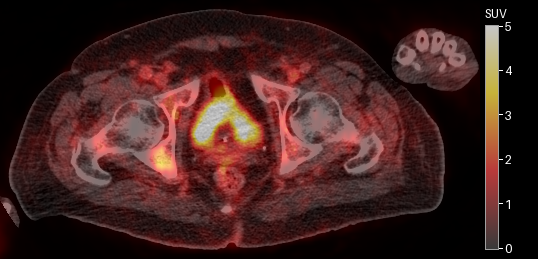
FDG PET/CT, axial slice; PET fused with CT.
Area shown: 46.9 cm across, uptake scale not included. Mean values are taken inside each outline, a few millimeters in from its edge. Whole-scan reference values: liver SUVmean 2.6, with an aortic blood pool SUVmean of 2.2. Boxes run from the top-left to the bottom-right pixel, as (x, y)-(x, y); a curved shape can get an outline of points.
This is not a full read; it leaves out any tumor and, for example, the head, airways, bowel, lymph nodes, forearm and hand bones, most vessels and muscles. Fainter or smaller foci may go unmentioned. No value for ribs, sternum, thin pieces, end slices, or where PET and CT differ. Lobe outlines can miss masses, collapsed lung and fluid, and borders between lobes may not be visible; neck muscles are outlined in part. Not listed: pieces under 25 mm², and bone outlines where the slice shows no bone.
The slice passes through the pelvis.
On this slice:
- Urinary bladder: (191, 95)-(263, 148); peak above SUV 5, the top of the scale
- Left femoral artery: (300, 62)-(310, 72)
- Right femoral artery: (140, 67)-(151, 78)
- Left femoral vein: (286, 69)-(299, 81)
- Right femoral vein: (154, 72)-(167, 84)
- Left gluteus maximus: (256, 166)-(399, 220); SUVmean 0.5
- Right gluteus maximus: (86, 182)-(204, 223); SUVmean 0.5
- Left iliopsoas: (314, 67)-(348, 98); SUVmean 0.6
- Right iliopsoas: (105, 76)-(141, 98); SUVmean 0.7
- Left acetabulum, superior pubic ramus and ischium: outline (249, 73) (299, 89) (299, 94) (285, 110) (285, 121) (300, 136) (321, 145) (318, 154) (284, 174) (280, 174) (282, 139) (279, 115) (254, 91); SUVmean 1.3
- Right acetabulum, superior pubic ramus and ischium: outline (194, 79) (199, 79) (198, 95) (175, 116) (176, 175) (166, 178) (149, 168) (134, 153) (155, 144) (168, 131) (168, 118) (152, 96) (178, 89); SUVmean 2.0
- Coccyx or lowest sacrum: (222, 206)-(231, 212)
- Left femur: (290, 91)-(383, 172); SUVmean 0.5
- Right femur: (71, 99)-(163, 185); SUVmean 0.6